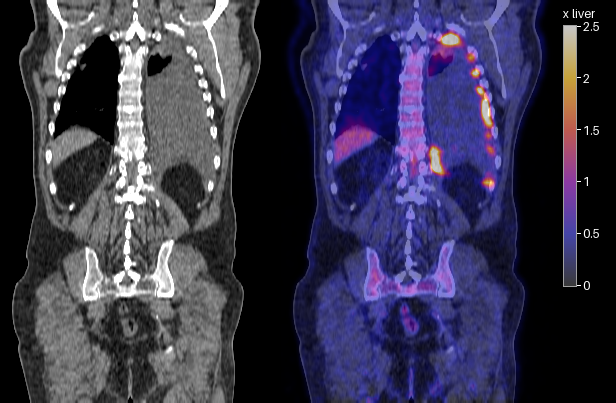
[18F]FDG PET/CT, coronal view; CT on the left, PET fused with CT on the right.
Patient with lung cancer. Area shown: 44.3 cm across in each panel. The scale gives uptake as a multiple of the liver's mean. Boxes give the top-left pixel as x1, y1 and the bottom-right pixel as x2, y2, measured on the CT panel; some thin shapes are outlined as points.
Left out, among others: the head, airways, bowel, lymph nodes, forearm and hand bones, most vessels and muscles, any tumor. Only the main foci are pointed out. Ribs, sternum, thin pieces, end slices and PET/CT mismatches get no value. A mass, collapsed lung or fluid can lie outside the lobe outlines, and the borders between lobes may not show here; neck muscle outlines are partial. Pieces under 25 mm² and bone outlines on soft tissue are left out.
The plane lies in the back part of the trunk.
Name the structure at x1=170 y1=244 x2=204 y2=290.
Left gluteus medius, about 0.3 x liver.
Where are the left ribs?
At x1=165 y1=25 x2=184 y2=36 and x1=152 y1=31 x2=159 y2=40 and x1=187 y1=47 x2=195 y2=58 and x1=144 y1=47 x2=147 y2=52 and x1=195 y1=66 x2=202 y2=74 and x1=199 y1=81 x2=206 y2=86 and x1=204 y1=94 x2=210 y2=102 and x1=207 y1=109 x2=212 y2=118 and x1=211 y1=128 x2=216 y2=136 and x1=215 y1=156 x2=219 y2=168 and x1=144 y1=166 x2=150 y2=174 and x1=209 y1=181 x2=212 y2=190.
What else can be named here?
Vertebrae (parts of 17 levels): x1=133 y1=0 x2=136 y2=5 and x1=133 y1=12 x2=137 y2=21 and x1=129 y1=22 x2=143 y2=33 and x1=119 y1=31 x2=132 y2=40 and x1=138 y1=31 x2=149 y2=40 and x1=123 y1=47 x2=143 y2=65 and x1=120 y1=62 x2=140 y2=80 and x1=119 y1=78 x2=140 y2=93 and x1=118 y1=94 x2=141 y2=108 and x1=117 y1=109 x2=142 y2=124 and x1=119 y1=125 x2=143 y2=143 and x1=119 y1=141 x2=143 y2=158 and x1=119 y1=159 x2=125 y2=174 and x1=138 y1=162 x2=143 y2=174 and outline 139,175 144,184 151,184 153,190 138,190 138,202 134,202 133,199 122,199 120,202 124,194 128,193 128,187 133,187 133,193 136,193 and x1=116 y1=178 x2=123 y2=186 and x1=114 y1=194 x2=119 y2=202 and x1=139 y1=197 x2=145 y2=202 and x1=155 y1=200 x2=158 y2=205 and x1=125 y1=206 x2=132 y2=218 and x1=125 y1=222 x2=129 y2=236 and x1=123 y1=241 x2=129 y2=252 and x1=124 y1=256 x2=135 y2=268; about 0.9 x liver
Left scapula: outline 216,0 227,0 227,5 220,12 210,31 214,41 217,65 222,78 224,96 221,96 221,78 215,65 213,44 206,28 189,27 188,24 182,24 180,18 180,16 184,16 185,22 204,22 205,19 209,19 213,15; about 0.4 x liver
Left paraspinal muscles: x1=132 y1=197 x2=165 y2=255 and x1=138 y1=0 x2=157 y2=27; about 0.3 x liver
Liver: x1=52 y1=128 x2=96 y2=165; here 1.0 times the whole liver's mean
Upper lobe of the right lung: x1=82 y1=37 x2=115 y2=58
Right gluteus medius: x1=64 y1=250 x2=85 y2=293; about 0.3 x liver
Right scapula: outline 48,0 55,0 59,15 64,22 84,22 85,19 89,18 91,12 95,12 93,18 90,18 85,24 75,24 74,27 65,28 63,43 58,56 58,68 61,69 61,74 58,77 56,74 56,53 58,52 59,44 62,43 63,31 58,19 52,15
Sacrum: x1=97 y1=272 x2=157 y2=296; about 0.7 x liver
Lower lobe of the right lung: x1=55 y1=50 x2=118 y2=143; about 0.4 x liver
Right paraspinal muscles: x1=92 y1=194 x2=123 y2=271 and x1=113 y1=3 x2=131 y2=30; about 0.3 x liver
Right ribs: x1=93 y1=28 x2=100 y2=33 and x1=111 y1=31 x2=118 y2=40 and x1=74 y1=44 x2=84 y2=55 and x1=119 y1=44 x2=124 y2=52 and x1=67 y1=59 x2=74 y2=68 and x1=62 y1=75 x2=69 y2=80 and x1=58 y1=87 x2=64 y2=96 and x1=54 y1=103 x2=58 y2=111 and x1=48 y1=122 x2=53 y2=133 and x1=114 y1=147 x2=118 y2=155 and x1=46 y1=150 x2=50 y2=161 and x1=111 y1=166 x2=115 y2=174 and x1=50 y1=184 x2=54 y2=193
Right gluteus maximus: x1=34 y1=275 x2=107 y2=402; about 0.3 x liver
Left ischium: x1=166 y1=347 x2=171 y2=352
Right iliac bone: x1=83 y1=247 x2=102 y2=299; about 0.8 x liver
Left gluteus maximus: x1=155 y1=294 x2=221 y2=402; about 0.3 x liver
Left iliac bone: x1=154 y1=241 x2=173 y2=296; about 0.7 x liver
A focus of increased uptake lies in the chest, left of the midline, next to a left rib, at x1=159 y1=31 x2=179 y2=46; peak above the display maximum of 2.5 x liver. An area of increased uptake lies in the lower chest or upper abdomen, left of the midline, next to a left rib, covering x1=195 y1=87 x2=210 y2=124; peak above the display maximum of 2.5 x liver. There is a focus of increased uptake in the chest, left of the midline, next to a left rib (peak above the display maximum of 2.5 x liver), at x1=190 y1=69 x2=198 y2=77. A focus of increased uptake lies in the chest, left of the midline, next to a left rib, at x1=187 y1=53 x2=192 y2=61; up to 2.0 x liver.
Further areas of uptake in the abdomen or pelvis: x1=149 y1=147 x2=160 y2=171 and x1=204 y1=181 x2=209 y2=183; brightest of these: peak above the display maximum of 2.5 x liver.